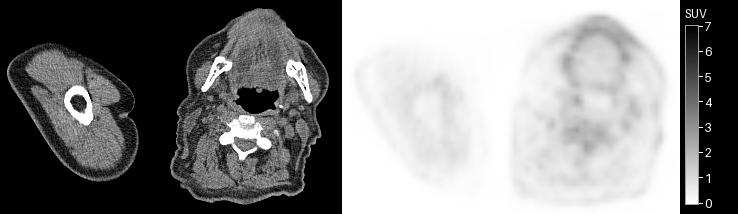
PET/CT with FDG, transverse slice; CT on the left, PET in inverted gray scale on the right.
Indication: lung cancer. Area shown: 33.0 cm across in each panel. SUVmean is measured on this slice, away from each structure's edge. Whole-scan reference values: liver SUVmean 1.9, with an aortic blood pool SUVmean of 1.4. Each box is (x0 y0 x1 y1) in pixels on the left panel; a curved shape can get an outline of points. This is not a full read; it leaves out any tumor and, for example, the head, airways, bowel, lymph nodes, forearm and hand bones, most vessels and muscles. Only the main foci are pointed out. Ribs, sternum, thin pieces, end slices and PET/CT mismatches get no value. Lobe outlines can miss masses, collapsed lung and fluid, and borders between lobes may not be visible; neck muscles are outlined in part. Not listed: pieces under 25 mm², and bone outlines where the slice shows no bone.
Level of the upper cervical spine.
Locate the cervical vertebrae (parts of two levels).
At (239 115 254 122) and outline 233,120 237,120 243,131 252,131 258,124 262,127 258,134 269,140 271,146 263,148 258,145 255,137 233,136 232,142 219,142 219,137 224,132 232,130 229,124 and (233 144 255 159).
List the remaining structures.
Right humerus: (64 85 92 125); SUVmean about 0.5
Focal uptake at the level of the upper neck, over 4 cm in front of the spine, near the midline, at (242 29 257 33): peak SUV 2.7 in this picture.